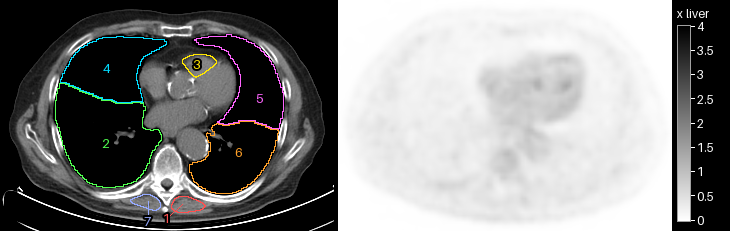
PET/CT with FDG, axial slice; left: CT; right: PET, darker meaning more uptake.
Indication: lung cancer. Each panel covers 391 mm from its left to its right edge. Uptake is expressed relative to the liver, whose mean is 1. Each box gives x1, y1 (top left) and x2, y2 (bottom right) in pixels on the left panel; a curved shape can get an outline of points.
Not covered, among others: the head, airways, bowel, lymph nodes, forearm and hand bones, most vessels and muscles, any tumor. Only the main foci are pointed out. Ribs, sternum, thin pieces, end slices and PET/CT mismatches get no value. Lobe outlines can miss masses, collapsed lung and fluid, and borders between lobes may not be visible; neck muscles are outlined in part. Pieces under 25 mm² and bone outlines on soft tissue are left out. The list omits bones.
The slice passes through the chest.
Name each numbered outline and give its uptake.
1: left paraspinal muscles, about 0.4 x liver
2: lower lobe of the right lung, about 0.3 x liver
3: right ventricle, about 0.7 x liver
4: middle lobe of the right lung, about 0.2 x liver
5: upper lobe of the left lung, about 0.2 x liver
6: lower lobe of the left lung, about 0.3 x liver
7: right paraspinal muscles, about 0.4 x liver
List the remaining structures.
Heart muscle: x1=196 y1=63 x2=238 y2=110
Left atrium: x1=150 y1=98 x2=204 y2=130; about 0.7 x liver
Right atrium: x1=138 y1=60 x2=166 y2=99; about 0.7 x liver
Left ventricle: x1=191 y1=74 x2=227 y2=101
Aorta: x1=178 y1=128 x2=206 y2=160 and x1=175 y1=83 x2=181 y2=90; about 0.8 x liver